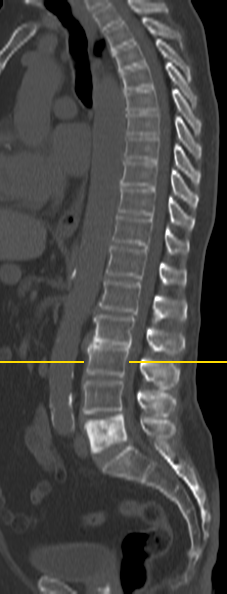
Sagittal CT along the spine; the yellow line, broken over the vertebra, marks the level of the next picture.
The line runs through the body of L3.
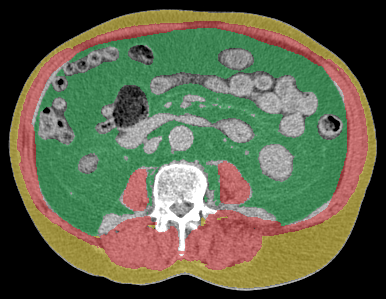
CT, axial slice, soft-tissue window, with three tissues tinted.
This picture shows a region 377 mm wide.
Cross-sectional areas at the third lumbar vertebra:
Red: skeletal muscle, 166 cm²
Yellow: subcutaneous fat, 136 cm²
Green: visceral fat, 301 cm²